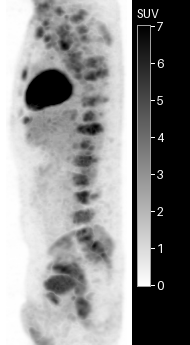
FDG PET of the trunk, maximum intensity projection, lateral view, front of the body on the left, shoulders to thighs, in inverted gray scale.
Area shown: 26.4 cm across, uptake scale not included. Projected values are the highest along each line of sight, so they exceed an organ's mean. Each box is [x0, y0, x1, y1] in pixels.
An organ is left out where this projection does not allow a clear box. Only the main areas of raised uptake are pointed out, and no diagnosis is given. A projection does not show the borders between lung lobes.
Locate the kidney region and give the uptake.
At [69, 133, 99, 200]; peak SUV 5.5 in this picture.
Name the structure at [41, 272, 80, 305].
Urinary bladder, peak SUV 5.7 in this picture.
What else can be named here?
Heart: [22, 62, 83, 117]; peak above SUV 7, the top of the scale
An area of increased uptake lies at the level of the chest, covering [55, 14, 73, 51]; peak above SUV 7, the top of the scale. An area of increased uptake lies at the level of the abdomen, covering [75, 122, 103, 136]; peak SUV 6.9 in this picture. An area of increased uptake lies at the levels from the lower neck down to the chest, covering [34, 0, 65, 21]; peak SUV 5.5 in this picture. A focus of increased uptake lies at the level of the chest, at [42, 32, 64, 54]; peak SUV 5.5 in this picture. An area of increased uptake lies at the level of the chest, covering [61, 50, 90, 85]; peak SUV 5.5 in this picture. Focal uptake at the level of the chest, at [23, 116, 32, 123]: peak SUV 5.3 in this picture. At the edge of a vertebra, degenerative change or muscle can take up FDG; infection, inflammation or a tumor can look the same.